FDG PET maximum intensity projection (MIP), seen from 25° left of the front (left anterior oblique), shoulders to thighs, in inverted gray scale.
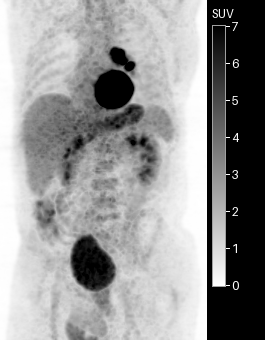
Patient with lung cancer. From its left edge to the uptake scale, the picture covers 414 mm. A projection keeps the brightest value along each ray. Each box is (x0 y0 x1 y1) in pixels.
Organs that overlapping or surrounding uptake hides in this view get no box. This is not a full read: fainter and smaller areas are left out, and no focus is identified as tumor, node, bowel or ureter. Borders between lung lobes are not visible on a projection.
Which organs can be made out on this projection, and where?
The heart is at (66 63 135 110), peak above SUV 7, the top of the scale. Liver (19 94 125 193): projected value about SUV 3.5. The spleen is at (123 101 176 147), projected value about SUV 2.7. The left kidney is at (119 130 163 190), peak above SUV 7, the top of the scale. Right kidney (55 131 88 189): peak above SUV 7, the top of the scale. Urinary bladder (68 234 117 295): peak above SUV 7, the top of the scale.
A focus of increased uptake lies over the pulmonary artery, at (107 45 129 67); peak above SUV 7, the top of the scale.
Further areas of uptake project over the abdomen or pelvis at (45 209 54 216) and (46 217 51 223); highest among them: peak SUV 5.3 in this picture.